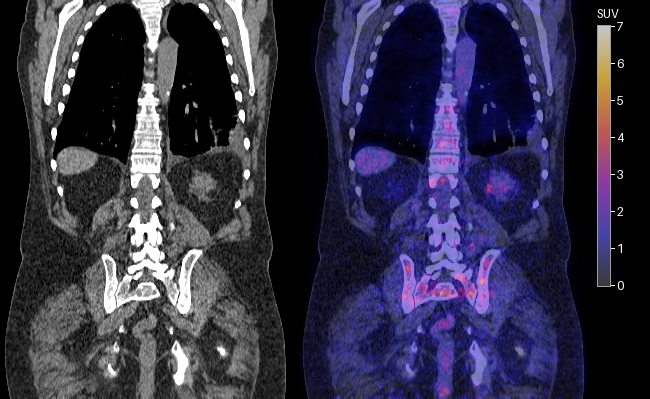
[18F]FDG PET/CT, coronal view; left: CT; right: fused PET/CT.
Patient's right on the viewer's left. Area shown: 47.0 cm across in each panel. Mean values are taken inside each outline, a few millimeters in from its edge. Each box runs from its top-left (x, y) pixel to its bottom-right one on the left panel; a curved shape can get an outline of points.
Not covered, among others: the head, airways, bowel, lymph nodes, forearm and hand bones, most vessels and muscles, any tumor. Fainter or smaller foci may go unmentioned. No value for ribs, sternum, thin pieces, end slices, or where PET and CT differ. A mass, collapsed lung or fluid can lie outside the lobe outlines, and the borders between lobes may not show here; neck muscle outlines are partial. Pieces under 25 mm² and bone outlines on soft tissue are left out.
The plane lies in the back part of the trunk.
[{"structure": "left kidney", "location": "(193, 174) to (214, 192)"}, {"structure": "liver", "location": "(57, 148) to (97, 173)", "uptake": "SUVmean 1.8"}, {"structure": "left lower lobe", "location": "(168, 58) to (235, 154) and (218, 131) to (227, 143)", "uptake": "SUVmean 0.6"}, {"structure": "right lower lobe", "location": "(54, 60) to (142, 162)", "uptake": "SUVmean 0.5"}, {"structure": "left upper lobe", "location": "(167, 4) to (226, 72)", "uptake": "SUVmean 0.5"}, {"structure": "right upper lobe", "location": "(78, 6) to (144, 70)", "uptake": "SUVmean 0.5"}, {"structure": "aorta", "location": "(157, 37) to (177, 102)", "uptake": "SUVmean 1.6"}, {"structure": "left deep back muscles", "location": "(166, 230) to (184, 252)"}, {"structure": "right deep back muscles", "location": "(105, 230) to (132, 265)", "uptake": "SUVmean 1.1"}, {"structure": "left gluteus maximus", "location": "(221, 300) to (254, 377) and (204, 388) to (224, 398)", "uptake": "SUVmean 0.9"}, {"structure": "right gluteus maximus", "location": "(33, 285) to (94, 398)", "uptake": "SUVmean 0.8"}, {"structure": "left gluteus medius", "location": "(192, 257) to (226, 321)", "uptake": "SUVmean 1.1"}, {"structure": "right gluteus medius", "location": "(86, 259) to (104, 308)", "uptake": "SUVmean 1.3"}, {"structure": "left ilium", "location": "(177, 249) to (200, 314)", "uptake": "SUVmean 2.4"}, {"structure": "left hip bone", "location": "(171, 341) to (187, 383)", "uptake": "SUVmean 1.2"}, {"structure": "right ilium", "location": "(101, 255) to (116, 312)", "uptake": "SUVmean 2.4"}, {"structure": "right ischium", "location": "(108, 363) to (115, 376)"}, {"structure": "right hip bone", "location": "(113, 343) to (118, 351)"}, {"structure": "sacrum", "location": "(116, 275) to (159, 306) and (152, 270) to (177, 304) and (133, 272) to (141, 278)", "uptake": "SUVmean 2.7"}, {"structure": "left femur", "location": "(219, 348) to (224, 355)"}, {"structure": "left scapula", "location": "outline (225, 0) (241, 0) (241, 16) (247, 30) (253, 79) (252, 95) (249, 93) (248, 71) (238, 22) (235, 13)", "uptake": "SUVmean 1.1"}, {"structure": "right scapula", "location": "outline (72, 0) (82, 0) (82, 3) (67, 19) (61, 30) (55, 54) (50, 100) (46, 104) (44, 98) (45, 81) (56, 42) (59, 13) (62, 7)", "uptake": "SUVmean 0.8"}, {"structure": "vertebrae (parts of 16 levels)", "location": "(141, 0) to (153, 1) and (140, 4) to (161, 18) and (144, 17) to (160, 31) and (147, 32) to (159, 44) and (147, 45) to (156, 53) and (144, 82) to (152, 87) and (138, 88) to (158, 100) and (138, 103) to (157, 117) and (134, 118) to (161, 134) and (133, 137) to (160, 153) and (131, 155) to (160, 171) and (131, 174) to (139, 186) and (150, 174) to (158, 186) and (130, 197) to (137, 207) and (152, 197) to (161, 207) and (129, 214) to (161, 244) and (157, 232) to (161, 243) and (131, 236) to (133, 243) and (133, 242) to (159, 261) and (161, 253) to (163, 258) and (128, 260) to (161, 271)", "uptake": "SUVmean 2.1"}, {"structure": "right ribs", "location": "(133, 0) to (138, 6) and (96, 6) to (104, 14) and (84, 22) to (90, 29) and (77, 36) to (83, 44) and (72, 52) to (77, 61) and (68, 69) to (73, 78) and (63, 84) to (69, 95) and (58, 103) to (63, 115) and (51, 129) to (55, 139) and (51, 159) to (55, 168) and (57, 185) to (61, 196)"}, {"structure": "left ribs", "location": "(161, 0) to (166, 6) and (199, 4) to (207, 12) and (213, 21) to (219, 29) and (222, 37) to (226, 46) and (226, 54) to (231, 65) and (231, 73) to (237, 83) and (235, 92) to (240, 102) and (239, 111) to (242, 121) and (243, 139) to (248, 149) and (243, 169) to (248, 177) and (235, 200) to (239, 207)"}]